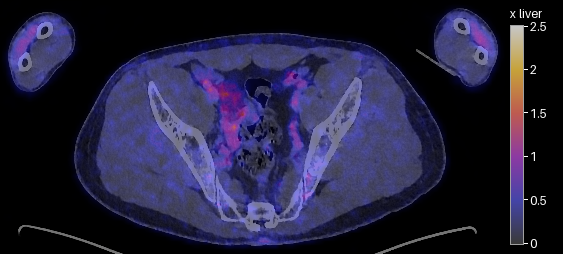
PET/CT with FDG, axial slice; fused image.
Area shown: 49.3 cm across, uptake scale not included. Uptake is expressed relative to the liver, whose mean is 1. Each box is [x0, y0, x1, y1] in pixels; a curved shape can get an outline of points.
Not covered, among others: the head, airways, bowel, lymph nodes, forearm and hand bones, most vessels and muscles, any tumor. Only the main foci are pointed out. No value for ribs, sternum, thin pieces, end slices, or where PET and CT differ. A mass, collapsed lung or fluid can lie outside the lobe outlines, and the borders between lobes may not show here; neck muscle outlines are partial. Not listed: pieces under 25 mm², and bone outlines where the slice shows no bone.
Pelvic level.
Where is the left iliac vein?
At [291, 89, 301, 110].
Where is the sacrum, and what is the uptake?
Outline 217,185 240,217 248,213 252,204 270,205 279,216 291,206 300,185 302,201 296,218 281,221 274,227 266,227 262,219 256,222 259,230 255,232 246,229 241,221 222,219; mean uptake 0.3 times the liver's.
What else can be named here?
Right iliac vein: [208, 88, 218, 102]
Right iliac artery: [202, 80, 210, 88]
Left iliopsoas: [299, 56, 357, 121]; mean uptake 0.3 times the liver's
Left gluteus minimus: outline 370,76 377,80 372,113 357,135 344,139 358,115 362,88; mean uptake 0.4 times the liver's
Left ilium: outline 355,78 359,78 362,85 356,117 320,173 313,192 306,195 306,161 312,131 334,109; mean uptake 0.3 times the liver's
Left gluteus medius: [339, 74, 409, 167]; mean uptake 0.3 times the liver's
Right gluteus medius: outline 117,86 127,89 130,110 139,130 156,148 187,169 189,175 186,178 147,165 114,161 107,156 104,129 110,97; mean uptake 0.3 times the liver's
Left gluteus maximus: outline 407,137 415,145 418,170 406,184 348,205 310,227 299,222 305,206 331,183 378,162; mean uptake 0.2 times the liver's
Right gluteus maximus: outline 105,157 143,169 192,191 215,208 223,222 223,230 211,232 172,213 114,192 105,181; mean uptake 0.2 times the liver's
Left iliac artery: [297, 80, 306, 90]
Right ilium: outline 151,81 167,106 201,133 213,165 213,198 206,196 191,168 157,124 149,103 148,85; mean uptake 0.3 times the liver's
Right gluteus minimus: outline 133,80 143,85 150,115 172,143 173,153 157,144 140,124 131,96; mean uptake 0.3 times the liver's
Right iliopsoas: [148, 65, 213, 127]; mean uptake 0.2 times the liver's